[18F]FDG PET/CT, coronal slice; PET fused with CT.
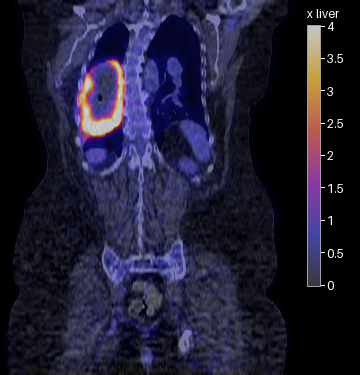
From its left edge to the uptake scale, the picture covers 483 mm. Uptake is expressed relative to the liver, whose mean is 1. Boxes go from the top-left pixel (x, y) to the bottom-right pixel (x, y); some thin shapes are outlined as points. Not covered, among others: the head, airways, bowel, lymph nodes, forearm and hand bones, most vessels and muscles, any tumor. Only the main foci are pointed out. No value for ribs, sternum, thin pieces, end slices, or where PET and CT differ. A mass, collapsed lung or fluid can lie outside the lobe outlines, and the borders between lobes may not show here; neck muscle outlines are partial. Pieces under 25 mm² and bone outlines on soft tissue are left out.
The plane lies in the back part of the trunk.
Anatomy and uptake:
- Left kidney: (180, 159) to (196, 171)
- Liver: (86, 150) to (105, 161)
- Left lower lobe: outline (155, 34) (160, 34) (161, 37) (164, 37) (173, 53) (166, 59) (165, 71) (170, 75) (174, 86) (171, 93) (166, 93) (165, 96) (161, 97) (160, 105) (162, 106) (165, 100) (171, 97) (173, 105) (179, 106) (180, 109) (182, 108) (183, 103) (178, 94) (182, 86) (181, 75) (183, 72) (187, 81) (200, 87) (201, 108) (204, 116) (204, 124) (194, 121) (193, 118) (188, 118) (187, 111) (184, 112) (185, 118) (176, 118) (175, 121) (169, 121) (162, 128) (163, 140) (160, 146) (158, 146) (154, 125) (152, 124) (152, 103) (158, 87) (161, 87) (162, 84) (159, 80) (157, 62) (148, 55) (148, 50); mean uptake 0.4 times the liver's
- Right lower lobe: (84, 128) to (121, 155) and (89, 62) to (94, 68) and (120, 56) to (121, 61)
- Left upper lobe: (158, 16) to (200, 86); mean uptake 0.3 times the liver's
- Right upper lobe: (92, 25) to (127, 61); mean uptake 0.3 times the liver's
- Spleen: (180, 122) to (209, 161); mean uptake 0.7 times the liver's
- Aorta: (144, 59) to (158, 93)
- Pulmonary artery: (173, 66) to (177, 71)
- Left deep back muscles: (144, 169) to (183, 252) and (149, 0) to (165, 18); mean uptake 0.3 times the liver's
- Right deep back muscles: (97, 169) to (137, 258) and (127, 0) to (141, 21); mean uptake 0.3 times the liver's
- Left gluteus maximus: (186, 247) to (241, 374); mean uptake 0.2 times the liver's
- Right gluteus maximus: (59, 250) to (111, 374); mean uptake 0.2 times the liver's
- Left ilium: (167, 237) to (184, 277); mean uptake 0.6 times the liver's
- Left ischium: (178, 328) to (190, 352)
- Right ilium: (102, 247) to (117, 280); mean uptake 0.6 times the liver's
- Sacrum: (113, 250) to (173, 283); mean uptake 0.6 times the liver's
- Left humerus: (226, 0) to (245, 11); mean uptake 0.3 times the liver's
- Left scapula: outline (219, 6) (223, 6) (225, 11) (220, 12) (220, 21) (217, 25) (218, 80) (215, 81) (213, 86) (212, 81) (216, 77) (217, 34) (214, 25) (211, 21) (207, 21) (206, 16) (214, 16)
- Right scapula: outline (75, 6) (81, 6) (81, 8) (83, 9) (83, 18) (85, 19) (86, 22) (88, 22) (89, 25) (96, 25) (97, 22) (99, 21) (99, 19) (106, 19) (106, 21) (104, 22) (104, 24) (98, 24) (97, 27) (94, 28) (94, 30) (89, 30) (88, 33) (86, 33) (85, 36) (83, 37) (83, 40) (78, 40) (77, 41) (76, 46) (74, 47) (69, 62) (69, 65) (67, 65) (66, 68) (63, 69) (63, 74) (60, 75) (60, 83) (58, 84) (58, 86) (56, 86) (56, 81) (58, 80) (61, 69) (63, 68) (63, 66) (66, 65) (66, 62) (70, 58) (70, 53) (71, 50) (73, 49) (75, 41) (77, 41) (78, 37) (81, 37) (82, 34) (84, 34) (86, 30) (86, 25) (84, 19) (81, 18) (80, 15) (77, 15) (77, 12) (75, 11)
- Vertebrae (parts of 17 levels): (144, 0) to (147, 5) and (144, 9) to (147, 21) and (137, 19) to (159, 27) and (133, 25) to (149, 46) and (127, 44) to (144, 55) and (125, 56) to (141, 68) and (124, 69) to (140, 80) and (124, 81) to (143, 96) and (125, 97) to (144, 111) and (126, 109) to (147, 124) and (127, 125) to (150, 140) and (129, 144) to (139, 168) and (142, 144) to (151, 165) and (150, 159) to (154, 171) and (128, 162) to (132, 168) and (138, 169) to (143, 183) and (138, 187) to (142, 205) and (138, 206) to (143, 221) and (138, 225) to (141, 233) and (138, 237) to (141, 246); mean uptake 0.8 times the liver's
- Right ribs: (127, 22) to (130, 30) and (95, 31) to (101, 40) and (89, 50) to (92, 58) and (81, 66) to (85, 74) and (78, 81) to (81, 90) and (77, 97) to (80, 105) and (75, 116) to (78, 124) and (123, 131) to (127, 133) and (75, 137) to (79, 146) and outline (125, 147) (126, 152) (124, 158) (122, 158) (121, 161) (118, 162) (116, 168) (114, 168) (113, 171) (108, 171) (107, 174) (100, 174) (100, 172) (103, 172) (104, 169) (110, 169) (111, 166) (114, 165) (114, 162) (116, 162) (119, 156) (122, 155) (122, 150) (124, 150) and (82, 162) to (86, 168)
- Left ribs: (162, 16) to (166, 21) and (194, 25) to (199, 33) and (151, 31) to (154, 36) and (201, 44) to (204, 49) and (202, 56) to (205, 65) and (202, 69) to (205, 77) and (202, 81) to (205, 90) and (202, 97) to (205, 105) and (205, 116) to (209, 124) and (210, 134) to (213, 143) and (153, 144) to (160, 158) and (208, 166) to (212, 171) and (191, 178) to (199, 183)
Increased uptake in the chest, right of the midline, next to the right lower lobe covers (77, 59) to (124, 140) (peak above 4 times the liver's mean, the top of the scale).